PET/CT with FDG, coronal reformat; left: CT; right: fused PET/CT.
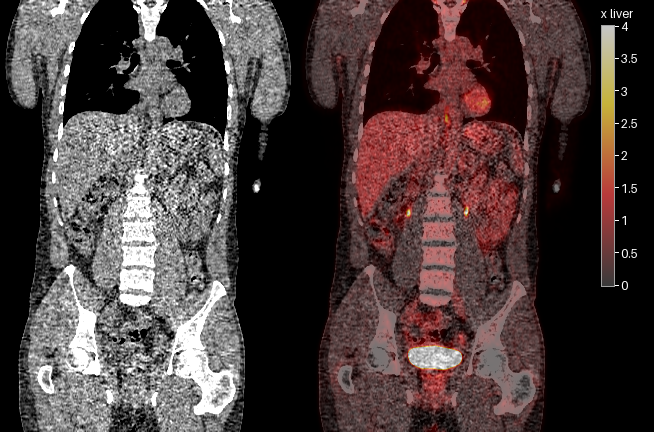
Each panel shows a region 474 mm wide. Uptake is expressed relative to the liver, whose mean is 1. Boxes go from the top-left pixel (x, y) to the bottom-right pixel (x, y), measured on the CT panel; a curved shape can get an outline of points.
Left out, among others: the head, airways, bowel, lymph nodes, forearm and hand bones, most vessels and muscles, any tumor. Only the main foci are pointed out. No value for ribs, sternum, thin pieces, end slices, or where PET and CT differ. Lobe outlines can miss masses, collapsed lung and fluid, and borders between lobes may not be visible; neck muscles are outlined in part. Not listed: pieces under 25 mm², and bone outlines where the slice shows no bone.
The plane lies in the middle of the trunk.
Anatomy and uptake:
Left adrenal: (157, 160) to (162, 176)
Liver: (56, 113) to (128, 220); here 1.0 times the whole liver's mean
Lower lobe of the left lung: (178, 94) to (225, 137) and (165, 120) to (169, 122); about 0.2 x liver
Lower lobe of the right lung: (63, 78) to (137, 125); about 0.2 x liver
Middle lobe of the right lung: (68, 60) to (119, 82); about 0.2 x liver
Upper lobe of the left lung: (155, 0) to (226, 99); about 0.3 x liver
Upper lobe of the right lung: (73, 0) to (137, 65); about 0.2 x liver
Pancreas: (164, 158) to (183, 178)
Spleen: (206, 133) to (221, 175); about 0.6 x liver
Stomach with its contents: (162, 126) to (199, 156); about 0.9 x liver
Heart muscle: (161, 88) to (190, 116); about 1.3 x liver
Left atrium: (133, 73) to (161, 87)
Aorta: (143, 122) to (160, 175) and (156, 38) to (170, 59); about 0.8 x liver
Left iliac vein: (153, 290) to (164, 315)
IVC: (115, 132) to (130, 182) and (125, 104) to (138, 129); about 0.8 x liver
Pulmonary artery: (169, 48) to (180, 58) and (120, 62) to (129, 68)
Left gluteus maximus: (208, 425) to (216, 431)
Right gluteus maximus: (38, 397) to (63, 431) and (32, 344) to (35, 356); about 0.2 x liver
Left gluteus medius: (212, 299) to (236, 365); about 0.3 x liver
Right gluteus medius: (32, 274) to (70, 365); about 0.3 x liver
Left gluteus minimus: (203, 312) to (219, 367); about 0.3 x liver
Right gluteus minimus: outline (71, 308) (75, 309) (75, 315) (77, 316) (75, 331) (73, 332) (70, 342) (67, 344) (60, 355) (57, 356) (59, 355) (59, 350) (65, 333) (65, 329) (70, 318); about 0.2 x liver
Left iliopsoas muscle: (153, 204) to (210, 326); about 0.2 x liver
Right iliopsoas muscle: (73, 202) to (122, 309); about 0.2 x liver away from the focus
Left iliac bone and acetabulum: outline (214, 281) (221, 284) (225, 295) (216, 300) (205, 316) (199, 334) (202, 352) (185, 352) (183, 355) (176, 356) (172, 365) (176, 372) (168, 374) (167, 369) (175, 342) (176, 329) (204, 305) (211, 295); about 0.3 x liver
Left ischiopubic ramus: (150, 391) to (156, 405)
Right iliac bone and acetabulum: outline (68, 265) (73, 267) (73, 280) (78, 298) (86, 309) (94, 313) (92, 333) (99, 363) (97, 375) (84, 372) (84, 368) (90, 360) (87, 359) (83, 352) (78, 349) (72, 349) (70, 346) (76, 334) (79, 310) (68, 275) (64, 271); about 0.4 x liver
Right ischium: (106, 390) to (112, 402)
Sacrum: (120, 293) to (149, 305); about 0.7 x liver
Left femur: (177, 350) to (234, 415); about 0.2 x liver
Right femur: (66, 347) to (87, 369) and (37, 365) to (53, 393); about 0.1 x liver
Left humerus: (255, 185) to (257, 189)
Left scapula: outline (224, 0) (232, 0) (231, 11) (239, 19) (238, 22) (233, 22) (231, 20) (228, 3)
Right scapula: (51, 0) to (67, 15); about 0.3 x liver
Vertebrae (parts of 8 levels): (138, 0) to (161, 21) and (143, 22) to (156, 37) and (145, 37) to (153, 40) and (134, 176) to (144, 181) and (129, 185) to (145, 192) and (124, 196) to (151, 216) and (121, 223) to (154, 241) and (122, 246) to (155, 266) and (120, 269) to (153, 290); about 0.8 x liver
Right ribs: (134, 6) to (139, 12) and (81, 13) to (87, 22) and (69, 44) to (73, 52) and (64, 66) to (68, 75) and (61, 85) to (64, 94) and (59, 103) to (62, 113) and (57, 124) to (62, 138) and (54, 149) to (56, 160) and (52, 173) to (53, 182) and (54, 198) to (55, 205) and (59, 220) to (61, 225)
Left ribs: (198, 0) to (205, 6) and (160, 6) to (164, 11) and (219, 32) to (224, 44) and (225, 62) to (228, 72) and (228, 85) to (231, 96) and (227, 107) to (230, 119) and (224, 135) to (227, 150) and (225, 163) to (227, 175) and (223, 190) to (225, 198) and (217, 215) to (219, 222)
Focal uptake over the right psoas muscle, at (106, 209) to (109, 216): peak above the display maximum of 4 x liver. There is a focus of increased uptake in the chest, near the midline (up to 2.6 x liver), at (145, 107) to (147, 121).
There is also increased uptake at (164, 206) to (167, 216) (peak above the display maximum of 4 x liver), outside the named organs. Uptake is also increased at (107, 346) to (161, 369) (peak above the display maximum of 4 x liver).